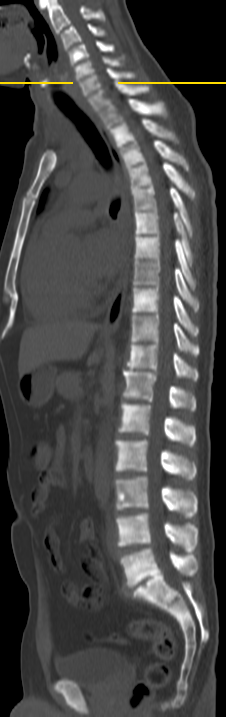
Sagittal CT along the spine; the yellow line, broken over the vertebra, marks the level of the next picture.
The line runs through the body of C6.
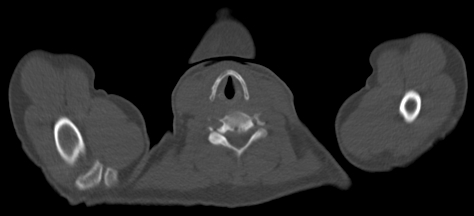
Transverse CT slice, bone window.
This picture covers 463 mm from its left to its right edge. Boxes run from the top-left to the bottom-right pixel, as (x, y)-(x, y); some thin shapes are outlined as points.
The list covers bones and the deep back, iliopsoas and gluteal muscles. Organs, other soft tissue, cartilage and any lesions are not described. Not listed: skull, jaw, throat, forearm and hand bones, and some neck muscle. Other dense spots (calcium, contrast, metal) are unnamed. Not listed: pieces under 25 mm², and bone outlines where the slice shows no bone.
Labeled structures:
C6: (209, 113)-(264, 147)
Part of C7: (232, 128)-(266, 155) and (213, 134)-(224, 139)
Right clavicle: (104, 168)-(117, 185)
Left humerus: (399, 89)-(420, 123)
Right humerus: (54, 115)-(85, 166)
Right scapula: (76, 160)-(103, 189)
Left paraspinal muscles (part): (244, 149)-(273, 179)
Right paraspinal muscles (part): (198, 149)-(231, 177)